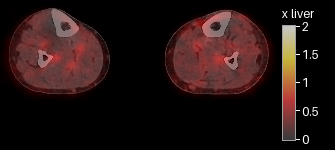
FDG PET/CT, axial view; PET fused with CT.
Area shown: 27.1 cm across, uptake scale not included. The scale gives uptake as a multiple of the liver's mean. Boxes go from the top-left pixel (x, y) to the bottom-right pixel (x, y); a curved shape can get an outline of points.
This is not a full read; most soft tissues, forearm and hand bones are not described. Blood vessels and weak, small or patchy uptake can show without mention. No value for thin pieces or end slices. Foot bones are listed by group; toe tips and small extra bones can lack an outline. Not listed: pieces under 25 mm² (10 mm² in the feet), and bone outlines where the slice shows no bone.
Lower legs.
Outlined structures:
Left fibula: (225, 51) to (238, 69)
Right fibula: (38, 50) to (52, 67)
Left tibia: (202, 11) to (230, 36); about 0.2 x liver
Right tibia: (52, 8) to (78, 36); about 0.2 x liver